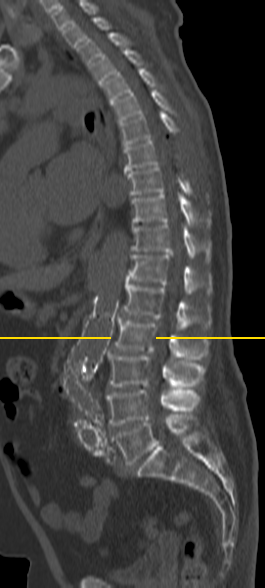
The yellow line on this side view shows where the following axial slice lies.
The line crosses the L2 vertebral body.
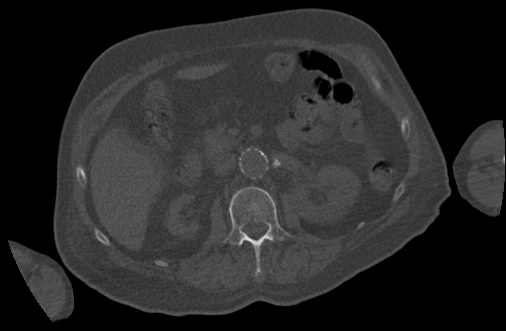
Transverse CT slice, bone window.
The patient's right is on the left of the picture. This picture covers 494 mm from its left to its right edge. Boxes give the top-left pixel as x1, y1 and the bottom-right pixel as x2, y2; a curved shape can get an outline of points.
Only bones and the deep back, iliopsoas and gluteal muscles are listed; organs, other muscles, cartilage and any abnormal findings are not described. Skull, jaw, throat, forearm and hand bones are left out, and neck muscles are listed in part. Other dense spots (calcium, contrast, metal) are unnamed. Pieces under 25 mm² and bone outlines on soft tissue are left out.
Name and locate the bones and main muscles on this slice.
Structures:
L2 vertebra: outline 245,187 262,188 270,195 277,224 290,235 274,237 273,240 265,238 261,242 256,275 254,245 247,240 241,244 225,241 232,229 229,214 232,195
Left 10th rib: x1=402 y1=119 x2=408 y2=137
Left 11th rib: x1=394 y1=182 x2=404 y2=198
Right 10th rib: x1=77 y1=167 x2=85 y2=184
Right 11th rib: x1=95 y1=228 x2=108 y2=244
Right 12th rib: x1=155 y1=261 x2=167 y2=264
Left deep back muscles: x1=265 y1=239 x2=333 y2=283
Right deep back muscles: x1=183 y1=249 x2=253 y2=289
Left psoas: x1=283 y1=195 x2=297 y2=226
Right psoas: x1=211 y1=202 x2=225 y2=238